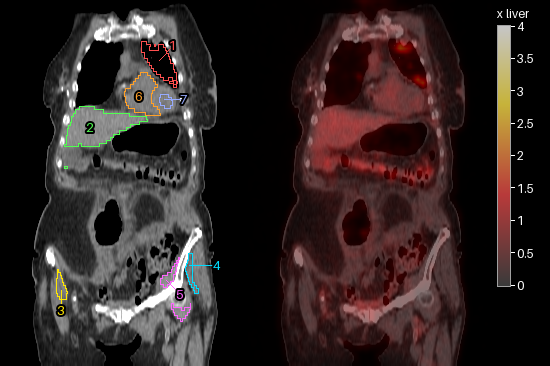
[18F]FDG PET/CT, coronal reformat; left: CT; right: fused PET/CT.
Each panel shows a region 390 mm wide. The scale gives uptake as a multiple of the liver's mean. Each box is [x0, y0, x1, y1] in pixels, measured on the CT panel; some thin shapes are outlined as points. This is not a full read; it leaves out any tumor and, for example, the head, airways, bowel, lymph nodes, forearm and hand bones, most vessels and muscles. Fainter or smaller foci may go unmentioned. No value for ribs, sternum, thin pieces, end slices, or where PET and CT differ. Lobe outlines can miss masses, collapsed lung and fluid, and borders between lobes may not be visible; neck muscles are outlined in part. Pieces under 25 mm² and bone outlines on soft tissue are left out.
The plane lies in the front part of the trunk.
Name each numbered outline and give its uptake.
1: upper lobe of the left lung, about 0.5 x liver away from the foci
2: liver, here 1.0 times the whole liver's mean
3: right iliopsoas muscle
4: left gluteus minimus
5: left iliopsoas muscle, about 0.3 x liver
6: right ventricle, about 0.7 x liver
7: left ventricle
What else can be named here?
Bladder: [107, 300, 134, 309]; up to 1.0 x liver
Gallbladder: [63, 147, 80, 168]; about 0.9 x liver
Middle lobe of the right lung: [77, 75, 113, 105]; about 0.3 x liver
Upper lobe of the right lung: [81, 44, 122, 77]; about 0.3 x liver
Stomach with its contents: [111, 122, 179, 152]; about 0.3 x liver
Heart muscle: [152, 88, 176, 112]
Aorta: [120, 53, 129, 71]
Left external iliac or femoral artery: [157, 278, 160, 284]
Right external iliac or femoral artery: [72, 291, 77, 312]
Left external iliac or femoral vein: [155, 282, 159, 293]
Left gluteus medius: [193, 244, 208, 290]; about 0.3 x liver
Left iliac bone, acetabulum and pubis: outline 193,228 198,228 201,234 190,247 182,272 181,284 178,284 177,287 171,287 168,296 165,299 160,299 159,302 155,302 154,306 144,306 139,312 131,315 129,321 122,321 122,310 132,310 133,307 139,307 140,303 143,303 148,297 155,297 156,294 161,294 169,285 173,284 177,274 177,266 191,237; about 0.5 x liver
Right pubis: [96, 303, 120, 321]; about 0.6 x liver
Right iliac bone: [46, 247, 54, 265]
Left clavicle: [133, 16, 141, 24]
Left femur: [169, 288, 184, 306]
Sternum: [108, 22, 140, 40]
Right ribs: [86, 47, 89, 52] and [78, 63, 80, 71] and [73, 84, 77, 90] and [70, 100, 74, 108] and [64, 116, 68, 124] and [60, 138, 63, 146] and [56, 160, 60, 165]
Left ribs: [164, 41, 168, 46] and [172, 59, 175, 65] and [178, 72, 181, 83] and [180, 97, 184, 105] and [184, 113, 189, 118] and [189, 128, 192, 137] and [192, 147, 195, 155]
A focus of increased uptake lies at the edge of the upper lobe of the left lung, at [149, 44, 161, 52]; up to 2.0 x liver. There is a focus of increased uptake at the edge of the upper lobe of the left lung (up to 1.8 x liver), at [166, 78, 176, 83].